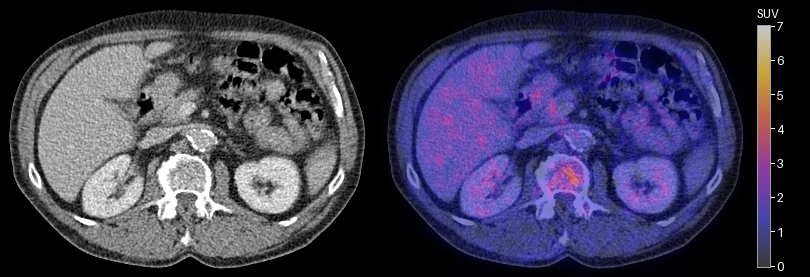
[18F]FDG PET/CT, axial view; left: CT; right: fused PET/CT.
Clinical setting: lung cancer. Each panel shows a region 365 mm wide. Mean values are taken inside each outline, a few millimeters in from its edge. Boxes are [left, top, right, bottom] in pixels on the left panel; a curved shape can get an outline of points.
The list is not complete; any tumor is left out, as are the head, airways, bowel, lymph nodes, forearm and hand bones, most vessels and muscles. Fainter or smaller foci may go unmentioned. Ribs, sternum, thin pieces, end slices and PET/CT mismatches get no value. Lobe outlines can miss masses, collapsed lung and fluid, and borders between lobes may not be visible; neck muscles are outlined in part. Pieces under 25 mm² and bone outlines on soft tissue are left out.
Abdominal level.
| Structure | Location | Uptake |
|---|---|---|
| gallbladder | [111, 100, 124, 111] | - |
| left kidney | [234, 157, 300, 213] | SUVmean 1.7 |
| right kidney | [82, 154, 143, 217] | SUVmean 1.9 |
| liver | [37, 41, 172, 201] | SUVmean 1.9 |
| pancreas | [160, 89, 198, 124] | SUVmean 2.0 |
| spleen | [307, 146, 335, 193] | - |
| stomach | [150, 72, 181, 96] and [185, 55, 203, 71] | SUVmean 1.8 |
| aorta | [190, 128, 216, 150] | SUVmean 1.5 |
| inferior vena cava | [147, 126, 172, 144] | SUVmean 1.4 |
| portal and splenic vein | [180, 101, 195, 114] | - |
| left deep back muscles | [196, 214, 273, 254] | SUVmean 1.1 |
| right deep back muscles | [96, 214, 179, 256] | SUVmean 1.0 |
| left psoas | [214, 163, 227, 197] | SUVmean 1.1 |
| right psoas | [147, 163, 158, 197] | - |
| vertebrae (parts of two levels) | [147, 154, 230, 217] and [168, 208, 175, 216] and [197, 211, 203, 216] and [182, 234, 187, 242] | SUVmean 2.4 |
| right ribs | [28, 163, 39, 187] and [74, 215, 93, 224] | - |
| left ribs | [334, 90, 341, 114] and [330, 169, 343, 193] and [281, 217, 296, 224] | - |